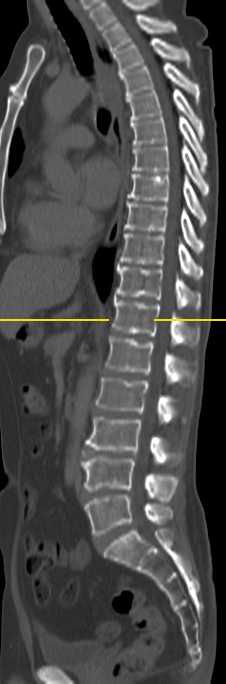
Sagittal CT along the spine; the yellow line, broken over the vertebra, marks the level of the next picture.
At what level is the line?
Level: T12.
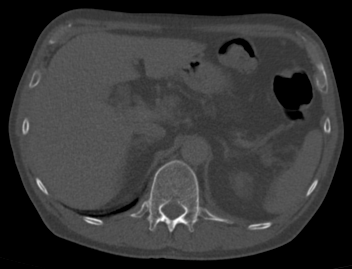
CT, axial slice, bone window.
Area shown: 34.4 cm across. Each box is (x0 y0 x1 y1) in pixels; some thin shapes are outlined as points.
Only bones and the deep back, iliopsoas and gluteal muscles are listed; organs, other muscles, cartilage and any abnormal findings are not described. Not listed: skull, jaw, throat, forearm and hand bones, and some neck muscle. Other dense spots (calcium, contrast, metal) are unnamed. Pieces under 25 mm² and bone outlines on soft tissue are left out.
| Structure | Location |
|---|---|
| T12 vertebra | (148 160 198 231) |
| left 8th rib | (316 63 327 91) |
| left 9th rib | (324 117 329 131) |
| left 10th rib | (307 180 317 196) |
| left 11th rib | (248 223 270 228) |
| left 12th rib | (201 209 232 222) |
| right 8th rib | (30 71 39 87) |
| right 9th rib | (22 118 29 133) |
| right 10th rib | (36 178 47 193) |
| right 11th rib | (84 217 101 224) |
| right 12th rib | (130 203 146 217) |
| left deep back muscles | (174 223 253 250) |
| right deep back muscles | (97 220 166 247) |